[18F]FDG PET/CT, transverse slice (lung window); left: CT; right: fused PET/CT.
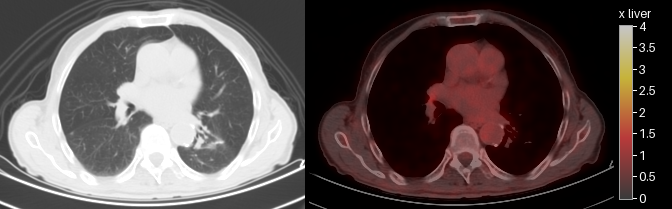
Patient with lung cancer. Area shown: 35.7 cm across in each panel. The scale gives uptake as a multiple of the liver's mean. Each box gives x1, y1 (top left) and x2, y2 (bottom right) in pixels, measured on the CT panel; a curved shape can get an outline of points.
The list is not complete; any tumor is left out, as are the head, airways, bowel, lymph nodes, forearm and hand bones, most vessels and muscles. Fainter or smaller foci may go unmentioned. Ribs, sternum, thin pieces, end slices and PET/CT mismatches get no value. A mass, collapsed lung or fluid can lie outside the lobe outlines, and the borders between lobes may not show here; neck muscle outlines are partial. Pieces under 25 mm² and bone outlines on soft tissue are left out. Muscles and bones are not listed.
Thoracic level.
Lower lobe of the left lung, x1=177 y1=123 x2=241 y2=173, about 0.3 x liver. The lower lobe of the right lung is at x1=63 y1=110 x2=151 y2=176, about 0.2 x liver. Middle lobe of the right lung x1=60 y1=73 x2=133 y2=127: about 0.2 x liver. Upper lobe of the left lung x1=169 y1=24 x2=252 y2=145: about 0.2 x liver. The upper lobe of the right lung is at outline 151,26 167,27 172,36 143,44 137,50 135,73 131,75 95,72 79,78 65,99 60,116 59,104 64,83 75,60 86,47 106,31 122,27, about 0.2 x liver. Left atrium, x1=146 y1=87 x2=186 y2=116, about 0.8 x liver. Aorta, x1=138 y1=45 x2=167 y2=75 and x1=170 y1=122 x2=195 y2=145, about 0.8 x liver. The pulmonary artery is at x1=170 y1=48 x2=192 y2=75, about 0.8 x liver.